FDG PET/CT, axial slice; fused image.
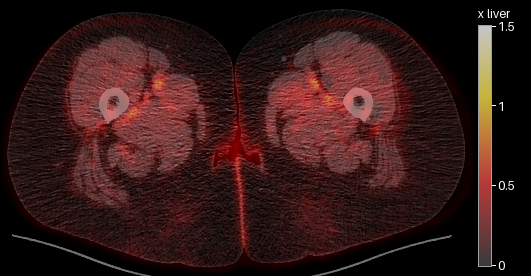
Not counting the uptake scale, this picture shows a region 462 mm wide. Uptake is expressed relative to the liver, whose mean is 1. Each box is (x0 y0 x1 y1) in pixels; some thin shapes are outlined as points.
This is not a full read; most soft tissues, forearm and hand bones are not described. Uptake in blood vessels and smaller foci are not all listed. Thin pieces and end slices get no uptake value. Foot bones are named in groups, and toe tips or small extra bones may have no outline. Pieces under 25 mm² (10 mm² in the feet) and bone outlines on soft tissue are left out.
Thigh level.
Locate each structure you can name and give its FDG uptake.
Anatomy and uptake:
- Right gluteus maximus: (82 154 121 202); about 0.2 x liver
- Left femur: (343 87 372 120); about 0.2 x liver
- Right femur: (99 87 128 121); about 0.2 x liver